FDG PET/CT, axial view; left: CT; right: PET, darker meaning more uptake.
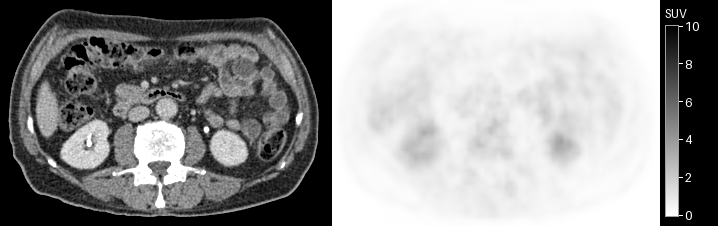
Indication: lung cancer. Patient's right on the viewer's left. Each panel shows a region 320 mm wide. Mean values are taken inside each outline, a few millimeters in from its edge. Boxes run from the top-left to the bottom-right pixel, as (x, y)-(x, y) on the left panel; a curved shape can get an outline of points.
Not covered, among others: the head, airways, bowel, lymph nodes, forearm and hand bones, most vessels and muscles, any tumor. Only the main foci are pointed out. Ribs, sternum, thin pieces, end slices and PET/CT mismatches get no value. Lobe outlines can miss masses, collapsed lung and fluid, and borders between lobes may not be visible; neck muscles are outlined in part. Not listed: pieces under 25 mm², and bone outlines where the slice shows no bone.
Abdomen.
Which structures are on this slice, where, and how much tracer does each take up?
[{"structure": "left kidney", "location": "(209, 130)-(247, 165)", "uptake": "SUVmean 2.4"}, {"structure": "right kidney", "location": "(60, 120)-(108, 168)", "uptake": "SUVmean 2.1"}, {"structure": "liver", "location": "(35, 81)-(59, 137)", "uptake": "SUVmean 1.5"}, {"structure": "pancreas", "location": "(117, 84)-(141, 97)"}, {"structure": "aorta", "location": "(155, 100)-(178, 117)", "uptake": "SUVmean 1.1"}, {"structure": "inferior vena cava", "location": "(128, 106)-(148, 120)", "uptake": "SUVmean 1.1"}, {"structure": "left deep back muscles", "location": "(168, 177)-(231, 208)", "uptake": "SUVmean 0.6"}, {"structure": "right deep back muscles", "location": "(88, 178)-(154, 208)", "uptake": "SUVmean 0.7"}, {"structure": "left psoas", "location": "(185, 127)-(204, 162)", "uptake": "SUVmean 0.5"}, {"structure": "right psoas", "location": "(114, 126)-(133, 165)", "uptake": "SUVmean 0.6"}, {"structure": "vertebrae (parts of two levels)", "location": "outline (157, 123) (179, 129) (184, 148) (178, 162) (182, 166) (204, 170) (202, 174) (188, 171) (185, 179) (180, 180) (174, 172) (168, 171) (171, 161) (167, 159) (149, 160) (150, 172) (136, 185) (133, 172) (112, 174) (139, 165) (140, 160) (134, 151) (137, 130) (146, 124) and (165, 173)-(176, 183) and (143, 175)-(154, 183) and (155, 194)-(164, 206)", "uptake": "SUVmean 1.4"}, {"structure": "right rib", "location": "(28, 117)-(33, 131)"}, {"structure": "left rib", "location": "(297, 113)-(302, 123)"}]